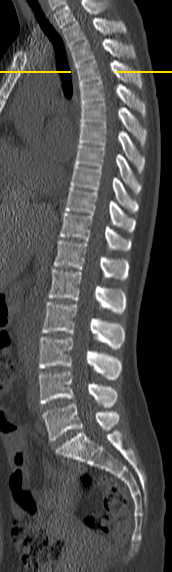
Sagittal CT along the spine; the yellow line, broken over the vertebra, marks the level of the next picture.
Level: T4.
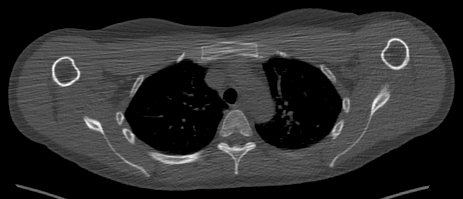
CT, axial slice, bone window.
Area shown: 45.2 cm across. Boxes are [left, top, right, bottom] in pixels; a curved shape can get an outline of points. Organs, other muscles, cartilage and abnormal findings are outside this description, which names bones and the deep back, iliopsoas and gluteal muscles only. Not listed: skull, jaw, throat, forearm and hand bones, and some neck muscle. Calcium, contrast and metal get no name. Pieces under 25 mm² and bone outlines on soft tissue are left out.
T4 vertebra at [219, 110, 250, 136] and outline 219,144 228,147 244,147 245,145 255,144 255,147 247,150 240,157 236,173 235,159 229,153 219,149. The left 2nd rib is at [321, 65, 335, 81]. The left 3rd rib is at [342, 97, 349, 112]. Left 4th rib: [332, 120, 343, 138]. Left 5th rib: [281, 153, 293, 156]. The right 2nd rib is at [130, 76, 143, 96]. Right 3rd rib: [116, 113, 123, 124]. The right 4th rib is at [122, 128, 133, 143]. The right 5th rib is at [150, 151, 204, 164]. Sternum at [200, 40, 258, 59]. Left humerus at [380, 37, 409, 70]. Right humerus: [51, 56, 80, 87]. The left scapula is at outline 385,83 389,89 387,101 373,114 358,141 330,165 331,161 362,133 369,118 372,101. Right scapula at outline 85,115 100,123 108,141 121,156 142,167 148,175 116,154 100,133 87,126 83,117. Left deep back muscles: [242, 151, 272, 172]. Right deep back muscles at [202, 153, 232, 173].